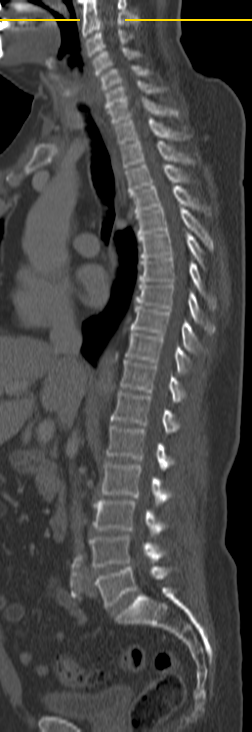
Sagittal CT along the spine; the yellow line, broken over the vertebra, marks the level of the next picture.
Level: C2.
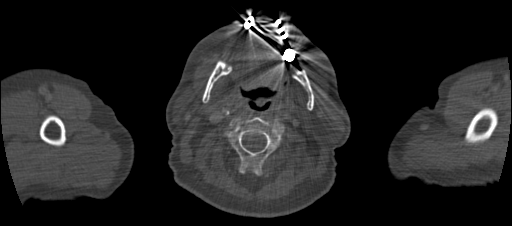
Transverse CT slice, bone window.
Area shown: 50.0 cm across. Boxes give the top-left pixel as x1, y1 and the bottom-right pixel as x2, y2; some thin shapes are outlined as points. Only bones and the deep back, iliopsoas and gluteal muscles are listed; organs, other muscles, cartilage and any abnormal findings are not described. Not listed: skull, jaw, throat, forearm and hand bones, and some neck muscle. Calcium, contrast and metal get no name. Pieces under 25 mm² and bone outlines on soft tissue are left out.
[{"structure": "C2 vertebra", "location": "x1=226 y1=118 x2=283 y2=174"}, {"structure": "left humerus", "location": "x1=464 y1=107 x2=498 y2=145"}, {"structure": "right humerus", "location": "x1=40 y1=115 x2=65 y2=147"}]